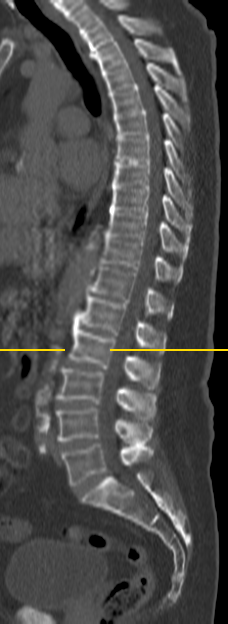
Sagittal CT along the spine; the yellow line, broken over the vertebra, marks the level of the next picture.
The slice is at L2.
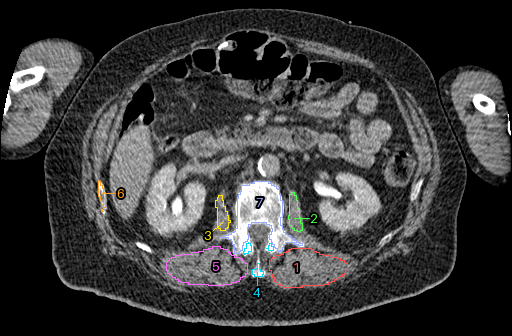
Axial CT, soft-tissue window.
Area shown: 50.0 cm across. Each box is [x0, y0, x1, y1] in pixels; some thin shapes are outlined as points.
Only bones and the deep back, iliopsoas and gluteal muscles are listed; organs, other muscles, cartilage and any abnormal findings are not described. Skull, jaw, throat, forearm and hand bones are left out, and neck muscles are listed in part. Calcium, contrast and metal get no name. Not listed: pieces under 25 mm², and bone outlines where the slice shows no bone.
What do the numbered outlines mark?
1: left deep back muscles
2: left psoas
3: right psoas
4: L1 vertebra
5: right deep back muscles
6: right 11th rib
7: L2 vertebra
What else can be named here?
Left 11th rib: [412, 180, 422, 197]
Left 12th rib: [380, 232, 391, 244]
Right 12th rib: [137, 243, 150, 251]